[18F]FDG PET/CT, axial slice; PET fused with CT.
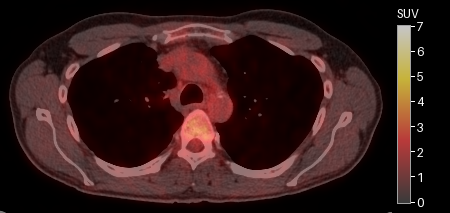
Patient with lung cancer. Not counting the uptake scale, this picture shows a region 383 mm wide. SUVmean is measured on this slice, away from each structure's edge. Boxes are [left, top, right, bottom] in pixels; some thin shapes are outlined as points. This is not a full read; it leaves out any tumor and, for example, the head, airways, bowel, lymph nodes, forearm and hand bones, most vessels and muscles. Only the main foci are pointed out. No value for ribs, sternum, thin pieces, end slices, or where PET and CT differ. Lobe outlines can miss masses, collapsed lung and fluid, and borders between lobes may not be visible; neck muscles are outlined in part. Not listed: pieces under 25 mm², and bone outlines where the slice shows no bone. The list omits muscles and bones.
The slice passes through the chest.
Left lower lobe: outline 221,138 256,155 285,158 268,168 247,168 225,149. Right lower lobe, [81, 124, 169, 166], SUVmean 0.4. The left upper lobe is at [213, 36, 323, 157], SUVmean 0.4. Right upper lobe, [68, 44, 181, 140], SUVmean 0.4. The aorta is at [176, 52, 215, 83] and [209, 92, 232, 121], SUVmean 1.8.